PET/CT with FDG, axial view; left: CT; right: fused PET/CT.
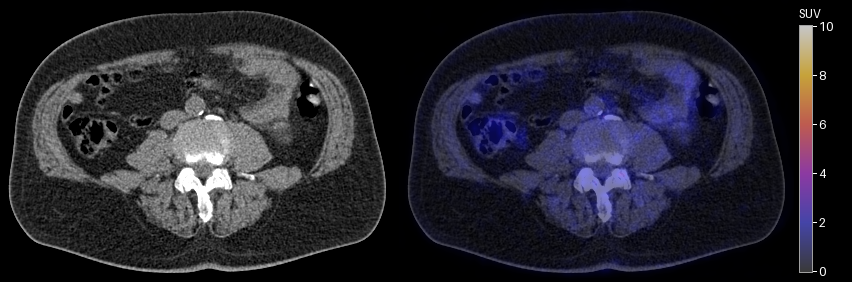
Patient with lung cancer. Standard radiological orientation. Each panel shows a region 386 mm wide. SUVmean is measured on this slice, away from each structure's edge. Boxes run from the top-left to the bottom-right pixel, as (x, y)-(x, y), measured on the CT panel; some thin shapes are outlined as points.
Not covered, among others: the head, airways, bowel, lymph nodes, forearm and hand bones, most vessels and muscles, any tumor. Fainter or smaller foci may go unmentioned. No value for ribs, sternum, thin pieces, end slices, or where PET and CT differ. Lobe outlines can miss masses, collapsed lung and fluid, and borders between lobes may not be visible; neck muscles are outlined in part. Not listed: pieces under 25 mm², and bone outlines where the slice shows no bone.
Abdominal level.
Aorta, (184, 96)-(205, 115), SUVmean 1.4. Inferior vena cava (160, 109)-(183, 128): SUVmean 0.8. Left deep back muscles (215, 182)-(267, 232): SUVmean 0.8. Right deep back muscles, (141, 186)-(194, 233), SUVmean 0.8. Left psoas (232, 123)-(267, 168): SUVmean 1.1. Right psoas, (132, 131)-(170, 170), SUVmean 0.9. Vertebrae (parts of two levels), (185, 151)-(221, 164) and (175, 168)-(192, 190) and (213, 168)-(232, 189) and (184, 175)-(223, 221) and (242, 175)-(254, 178), SUVmean 1.4.